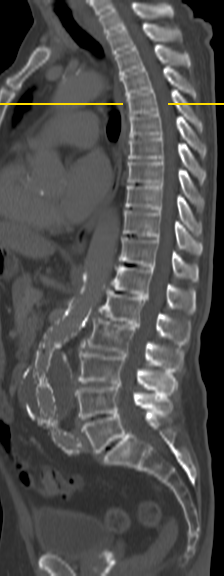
The yellow line on this side view shows where the following axial slice lies.
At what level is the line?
The slice is at T5.
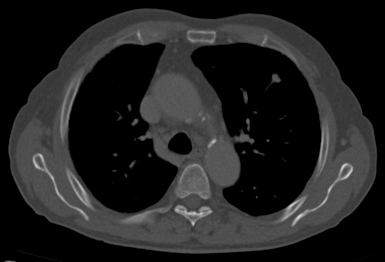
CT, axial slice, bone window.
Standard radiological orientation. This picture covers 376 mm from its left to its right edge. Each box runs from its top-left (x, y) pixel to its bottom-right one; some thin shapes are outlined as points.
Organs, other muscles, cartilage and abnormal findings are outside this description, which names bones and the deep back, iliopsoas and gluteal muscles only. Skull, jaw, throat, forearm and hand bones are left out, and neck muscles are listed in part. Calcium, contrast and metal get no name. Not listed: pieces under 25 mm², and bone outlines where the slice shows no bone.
| Structure | Location |
|---|---|
| T5 vertebra | (175, 164) to (210, 198) and (174, 207) to (211, 224) |
| part of T6 | (200, 207) to (207, 210) |
| left 3rd rib | (275, 47) to (298, 64) |
| left 4th rib | (316, 124) to (328, 176) |
| left 5th rib | (275, 197) to (305, 223) |
| right 4th rib | outline (80, 71) (81, 76) (71, 102) (67, 129) (62, 141) (60, 119) (63, 102) (69, 85) |
| right 5th rib | outline (66, 168) (73, 174) (87, 194) (88, 201) (93, 209) (86, 206) (78, 198) (69, 181) |
| right 6th rib | (125, 204) to (170, 221) |
| sternum | (187, 30) to (215, 43) |
| left scapula | outline (344, 163) (352, 166) (351, 173) (332, 187) (322, 205) (292, 224) (297, 215) (314, 208) (324, 199) |
| right scapula | outline (36, 153) (43, 156) (60, 194) (71, 205) (82, 210) (88, 218) (58, 196) (48, 174) (35, 167) (32, 158) |
| left deep back muscles | (197, 217) to (231, 238) |
| right deep back muscles | (154, 216) to (188, 236) |